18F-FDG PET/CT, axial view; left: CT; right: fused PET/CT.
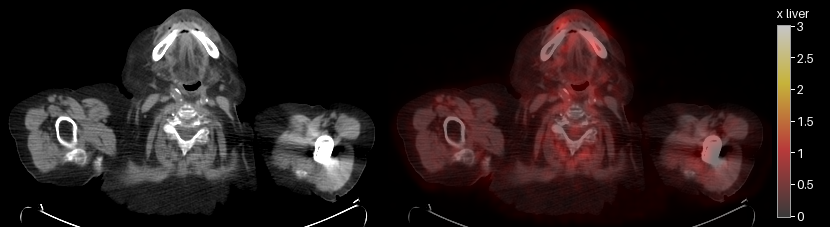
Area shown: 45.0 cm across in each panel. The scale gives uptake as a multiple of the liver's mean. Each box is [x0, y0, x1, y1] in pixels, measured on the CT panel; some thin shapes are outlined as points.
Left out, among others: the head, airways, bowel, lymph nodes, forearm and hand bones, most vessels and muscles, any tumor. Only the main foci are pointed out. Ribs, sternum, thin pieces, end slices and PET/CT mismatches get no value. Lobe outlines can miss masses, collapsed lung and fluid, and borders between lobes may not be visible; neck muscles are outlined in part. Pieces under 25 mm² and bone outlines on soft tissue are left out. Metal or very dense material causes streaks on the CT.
Level of the middle cervical spine.
| Structure | Location | Uptake |
|---|---|---|
| left deep back muscles (part) | [188, 146, 206, 166] | mean uptake 0.8 times the liver's |
| right deep back muscles (part) | [159, 145, 175, 164] | - |
| left humerus | [315, 135, 333, 162] | mean uptake 0.4 times the liver's |
| right humerus | [56, 116, 76, 152] | mean uptake 0.2 times the liver's |
| right scapula | [67, 149, 82, 159] | - |
| cervical vertebrae (parts of three levels) | [179, 105, 195, 115] and [164, 113, 201, 130] and outline 172,128 183,141 192,139 200,130 206,129 208,131 207,139 205,142 195,142 183,154 178,141 166,131 | - |